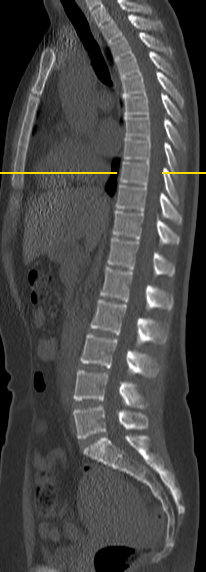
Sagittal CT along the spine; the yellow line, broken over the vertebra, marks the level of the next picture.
The slice is at T9.
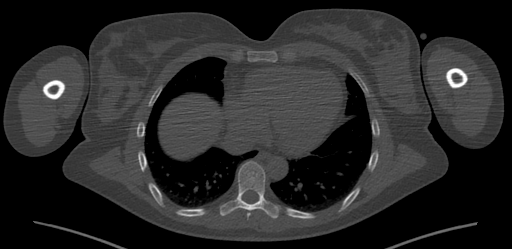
Axial CT, bone window.
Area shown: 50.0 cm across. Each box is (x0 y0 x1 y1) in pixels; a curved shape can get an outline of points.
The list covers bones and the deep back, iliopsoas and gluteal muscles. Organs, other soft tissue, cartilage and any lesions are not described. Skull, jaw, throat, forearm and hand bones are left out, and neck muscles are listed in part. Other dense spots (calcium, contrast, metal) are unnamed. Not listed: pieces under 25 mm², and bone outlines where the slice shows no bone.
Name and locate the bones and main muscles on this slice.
The T9 vertebra is at (220 160 277 218). Left rib 5: (351 71 368 96). Left rib 6 at (372 119 379 136). Left rib 7 at (368 151 377 172). Left rib 8 at (338 188 359 212). Left rib 9: (284 208 313 218). Right rib 5 at (147 87 160 106). Right rib 6 at (137 122 143 136). The right rib 7 is at (138 151 146 172). Right rib 8: (149 184 163 206). Right rib 9 at (177 208 206 216). Sternum at (246 50 277 61). Left humerus at (445 67 467 88). Right humerus at (42 79 65 99). The left paraspinal muscles are at (252 211 293 230). Right paraspinal muscles: (208 210 245 227).